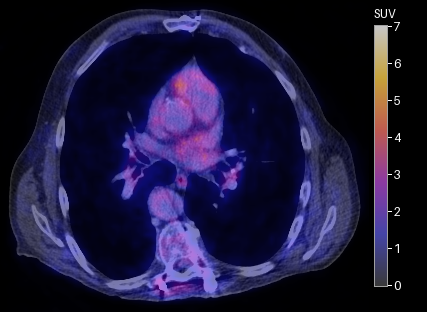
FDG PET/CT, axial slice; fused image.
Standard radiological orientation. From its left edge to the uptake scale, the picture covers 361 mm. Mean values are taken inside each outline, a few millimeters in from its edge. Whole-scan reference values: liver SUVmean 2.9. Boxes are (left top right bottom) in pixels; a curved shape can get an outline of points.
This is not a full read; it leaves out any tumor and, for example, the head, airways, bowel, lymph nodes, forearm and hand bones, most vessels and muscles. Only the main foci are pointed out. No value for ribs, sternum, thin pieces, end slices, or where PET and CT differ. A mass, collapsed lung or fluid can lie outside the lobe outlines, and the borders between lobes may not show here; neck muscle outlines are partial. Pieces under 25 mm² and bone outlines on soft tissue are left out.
Chest.
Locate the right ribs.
At (77 49 102 74) and (57 118 64 148) and (60 188 68 217) and (66 235 93 274) and (109 272 152 288).
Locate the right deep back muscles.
At (146 294 154 299).
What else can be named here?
Right upper lobe: (75 32 191 99) and (62 104 74 168); SUVmean about 0.4, well below the liver
Right scapula: outline 33,207 45,217 51,232 62,242 62,245 57,244 39,227 33,214
Junction of the right ventricular outflow tract and the main pulmonary artery: (177 66 218 120); SUVmean about 2.4, below the liver
Left lower lobe: (185 175 299 265); SUVmean about 0.5, well below the liver
Left ribs: (275 72 294 99) and (300 128 310 150) and (300 181 310 207) and (288 217 302 247) and (240 263 271 276)
Right lower lobe: (62 161 174 277); SUVmean about 0.5, well below the liver
Pulmonary artery: (228 177 238 188)
Left atrium: (174 141 204 165)
Left upper lobe: (194 35 304 188); SUVmean about 0.5, well below the liver
Vertebrae (parts of two levels): (158 223 201 268) and (188 265 216 278) and (163 267 195 281) and (174 279 187 281); SUVmean about 1.8
Right middle lobe: (66 78 148 165); SUVmean about 0.6, well below the liver
Aorta: (160 100 190 131) and (149 191 179 219); SUVmean about 1.9, below the liver
Sternum: (163 16 198 31)
Left scapula: outline 331,206 335,207 336,212 333,225 323,235 316,249 307,258 303,258 316,244
Right atrium: (146 94 161 123)